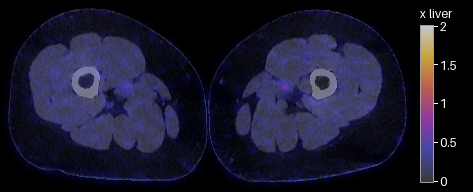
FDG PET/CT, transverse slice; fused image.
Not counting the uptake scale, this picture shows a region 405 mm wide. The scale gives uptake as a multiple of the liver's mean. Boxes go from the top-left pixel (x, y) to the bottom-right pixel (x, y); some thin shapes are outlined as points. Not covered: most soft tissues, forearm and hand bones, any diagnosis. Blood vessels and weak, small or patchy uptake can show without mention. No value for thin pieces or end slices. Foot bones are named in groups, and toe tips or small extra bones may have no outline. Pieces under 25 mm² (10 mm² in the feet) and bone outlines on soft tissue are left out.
The slice passes through the thighs.
[{"structure": "left femur", "location": "(311, 66) to (337, 99)", "uptake": "mean uptake 0.1 times the liver's"}, {"structure": "right femur", "location": "(71, 65) to (99, 97)", "uptake": "mean uptake 0.1 times the liver's"}]